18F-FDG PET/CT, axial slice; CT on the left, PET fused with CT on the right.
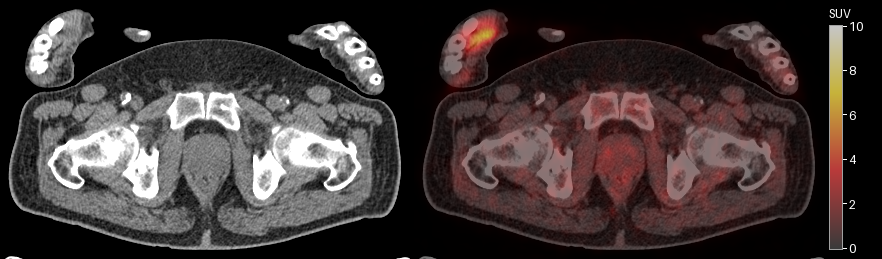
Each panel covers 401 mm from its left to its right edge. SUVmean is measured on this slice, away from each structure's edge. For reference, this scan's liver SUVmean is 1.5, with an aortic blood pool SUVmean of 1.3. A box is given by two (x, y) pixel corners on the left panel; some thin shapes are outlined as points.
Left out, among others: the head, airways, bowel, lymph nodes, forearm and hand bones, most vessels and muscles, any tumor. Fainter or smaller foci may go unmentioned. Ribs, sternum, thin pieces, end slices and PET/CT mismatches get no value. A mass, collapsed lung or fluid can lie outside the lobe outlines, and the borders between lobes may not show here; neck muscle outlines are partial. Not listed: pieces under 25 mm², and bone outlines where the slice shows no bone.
Pelvis.
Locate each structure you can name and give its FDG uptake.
On this slice:
Left femoral artery: (281, 97)-(288, 105)
Right femoral artery: (121, 92)-(129, 103)
Left femoral vein: (266, 95)-(280, 110)
Right femoral vein: (130, 95)-(143, 108)
Left gluteus maximus: (221, 186)-(365, 233); SUVmean about 0.8
Right gluteus maximus: (46, 186)-(189, 231); SUVmean about 0.7
Left iliopsoas: (292, 103)-(328, 133); SUVmean about 1.0
Right iliopsoas: (89, 103)-(117, 123); SUVmean about 0.8
Left ischium: (253, 154)-(285, 199); SUVmean about 0.9
Left pubic bone: (207, 92)-(238, 130); SUVmean about 1.6
Right ischium: (124, 149)-(157, 199); SUVmean about 1.0
Right pubic bone: (167, 92)-(203, 128); SUVmean about 1.6
Right acetabulum: (132, 126)-(137, 131)
Left femur: (272, 127)-(360, 190); SUVmean about 0.6
Right femur: (48, 125)-(139, 188); SUVmean about 0.6
A focus of increased uptake lies in or next to an elbow, forearm or hand, at (55, 26)-(80, 48); peak SUV 7.0 in this picture.